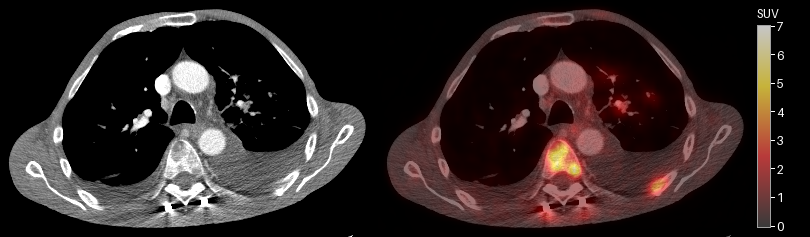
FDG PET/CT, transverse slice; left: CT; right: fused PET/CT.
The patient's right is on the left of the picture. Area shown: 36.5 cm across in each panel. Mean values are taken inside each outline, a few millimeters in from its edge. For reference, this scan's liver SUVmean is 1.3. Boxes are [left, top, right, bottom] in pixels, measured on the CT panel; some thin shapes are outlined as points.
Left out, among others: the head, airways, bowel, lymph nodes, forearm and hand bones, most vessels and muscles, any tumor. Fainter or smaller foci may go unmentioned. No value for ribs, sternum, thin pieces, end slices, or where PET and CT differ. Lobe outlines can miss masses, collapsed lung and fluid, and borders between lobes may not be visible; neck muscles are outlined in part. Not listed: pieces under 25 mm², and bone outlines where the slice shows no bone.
Chest.
[{"structure": "lower lobe of the left lung", "location": "[235, 126, 301, 151]", "uptake": "mean SUV 0.3, well below the liver"}, {"structure": "lower lobe of the right lung", "location": "outline 162,149 155,168 143,179 119,185 112,185 112,177 104,183 100,180 140,166"}, {"structure": "upper lobe of the left lung", "location": "outline 204,21 243,24 260,33 274,47 303,86 309,117 303,132 288,138 292,129 287,126 236,126 229,122 242,123 250,119 262,125 267,119 267,110 279,109 284,97 278,88 262,77 254,79 260,83 258,89 248,85 250,79 261,72 259,68 252,68 250,74 239,64 225,60 212,63 189,56 181,29", "uptake": "mean SUV 0.3, well below the liver"}, {"structure": "upper lobe of the right lung", "location": "[62, 27, 181, 181]", "uptake": "mean SUV 0.3, well below the liver"}, {"structure": "aorta", "location": "[171, 61, 209, 92] and [198, 129, 224, 154]", "uptake": "mean SUV 1.1, below the liver"}, {"structure": "left paraspinal muscles", "location": "[196, 208, 226, 220]"}, {"structure": "right paraspinal muscles", "location": "[145, 204, 178, 223]"}, {"structure": "left scapula", "location": "outline 346,125 352,126 350,135 333,148 328,162 297,189 304,177 312,174 326,162 333,142"}, {"structure": "right scapula", "location": "outline 31,161 40,166 47,183 53,189 63,196 81,202 85,208 54,192 41,177 28,173 26,166"}, {"structure": "sternum", "location": "[160, 13, 195, 25]"}, {"structure": "vertebra", "location": "[165, 140, 203, 177] and [165, 184, 204, 203]"}, {"structure": "right ribs", "location": "[68, 69, 89, 97] and [54, 127, 63, 142] and [61, 160, 70, 177] and [152, 181, 165, 198] and [78, 190, 101, 209]"}, {"structure": "left ribs", "location": "[276, 47, 301, 77] and [307, 97, 317, 116] and [305, 135, 315, 160] and [275, 172, 297, 194] and [214, 186, 235, 196]"}]
There is a focus of increased uptake in the spine (SUV up to 6.1 here), at [171, 146, 202, 178]. There is a focus of increased uptake in the chest, left of the midline, next to a left rib (SUV up to 4.0 here), at [272, 178, 283, 193].